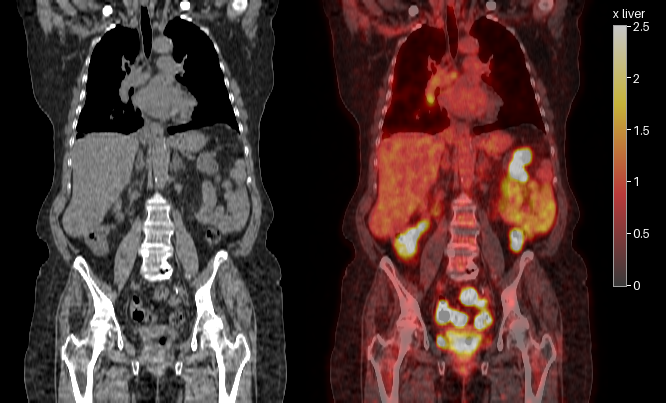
FDG PET/CT, coronal view; left: CT; right: fused PET/CT.
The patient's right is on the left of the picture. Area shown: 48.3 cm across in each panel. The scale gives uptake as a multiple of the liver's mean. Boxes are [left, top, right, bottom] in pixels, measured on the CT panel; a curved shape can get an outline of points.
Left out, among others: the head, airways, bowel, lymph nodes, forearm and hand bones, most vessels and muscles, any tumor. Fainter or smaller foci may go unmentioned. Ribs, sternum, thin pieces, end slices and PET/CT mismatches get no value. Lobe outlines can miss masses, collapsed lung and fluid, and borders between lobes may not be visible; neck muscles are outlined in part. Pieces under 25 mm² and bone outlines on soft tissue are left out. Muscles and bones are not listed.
The plane lies in the middle of the trunk.
The left adrenal gland is at [173, 153, 184, 171]. The right adrenal gland is at [134, 150, 142, 171]. Right kidney: [113, 200, 123, 221]. Liver, [62, 134, 138, 236], here 1.1 times the whole liver's mean. Left lower lobe [168, 78, 238, 133]: mean uptake 0.2 times the liver's. Right lower lobe, [77, 94, 143, 136], mean uptake 0.4 times the liver's. Right middle lobe at [87, 84, 118, 99]. The left upper lobe is at [164, 19, 223, 96], mean uptake 0.3 times the liver's. The right upper lobe is at [86, 25, 138, 90], mean uptake 0.3 times the liver's. The spleen is at [230, 159, 245, 180], mean uptake 0.8 times the liver's. The stomach is at [171, 131, 205, 152], mean uptake 1.0 times the liver's. Left thyroid lobe: [150, 3, 153, 15]. Right thyroid lobe: [134, 0, 137, 8]. Myocardium: [173, 94, 195, 121]. Left atrium, [136, 78, 179, 115], mean uptake 0.9 times the liver's. The left ventricle is at [177, 100, 182, 108]. Aorta [152, 134, 168, 186] and [153, 37, 173, 52]: mean uptake 0.8 times the liver's. The pulmonary artery is at [125, 75, 147, 86] and [158, 59, 173, 71], mean uptake 0.8 times the liver's.
There is a focus of increased uptake in the chest, right of the midline, next to the right lower lobe (peak uptake 1.8 times the liver's mean), at [121, 94, 127, 105].
Further areas of uptake in the abdomen or pelvis: [130, 300, 160, 327], [204, 150, 224, 180], [92, 222, 119, 252], [143, 331, 173, 352], [155, 287, 179, 305] and [169, 312, 185, 327]; highest among them: peak above 2.5 times the liver's mean, the top of the scale.